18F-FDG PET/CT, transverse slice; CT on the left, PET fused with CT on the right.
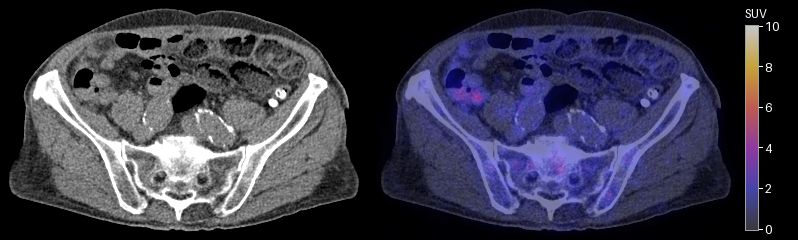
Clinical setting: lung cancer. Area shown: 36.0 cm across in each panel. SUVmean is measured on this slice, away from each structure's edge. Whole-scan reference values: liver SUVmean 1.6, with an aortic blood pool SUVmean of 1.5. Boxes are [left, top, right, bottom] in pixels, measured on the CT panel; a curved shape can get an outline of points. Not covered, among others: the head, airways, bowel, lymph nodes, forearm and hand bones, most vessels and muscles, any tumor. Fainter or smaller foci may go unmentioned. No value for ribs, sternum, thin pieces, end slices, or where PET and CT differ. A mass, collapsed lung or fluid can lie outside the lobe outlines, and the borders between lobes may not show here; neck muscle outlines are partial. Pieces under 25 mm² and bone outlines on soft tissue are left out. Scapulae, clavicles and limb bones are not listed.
The slice passes through the pelvis.
| Structure | Location | Uptake |
|---|---|---|
| left iliac artery | [195, 110, 235, 145] | SUVmean about 1.5, similar to the liver |
| right iliac artery | [143, 101, 166, 125] | SUVmean about 1.4, similar to the liver |
| left iliac vein | [183, 116, 206, 137] | SUVmean about 1.3, below the liver |
| right iliac vein | [133, 124, 149, 138] | - |
| left deep back muscles | [186, 207, 211, 223] | SUVmean about 0.9 |
| right deep back muscles | [147, 201, 172, 222] | SUVmean about 0.9 |
| left gluteus maximus | outline 312,172 320,173 320,180 311,191 251,217 236,217 261,193 286,186 | SUVmean about 0.6 |
| right gluteus maximus | outline 52,167 65,170 79,181 102,190 119,206 119,214 104,211 82,198 67,194 53,182 | SUVmean about 0.6 |
| left gluteus medius | outline 330,107 336,107 340,113 339,138 331,154 266,188 256,189 256,181 267,164 316,132 323,125 | SUVmean about 0.8 |
| right gluteus medius | [32, 106, 108, 186] | SUVmean about 0.8 |
| left gluteus minimus | outline 321,93 326,95 326,105 319,123 291,148 275,155 278,147 303,126 | SUVmean about 0.8 |
| right gluteus minimus | [58, 116, 80, 135] | - |
| left iliopsoas | outline 304,81 306,89 282,125 263,140 250,140 242,129 224,117 224,106 233,99 254,102 269,115 294,95 | SUVmean about 1.1 |
| right iliopsoas | [70, 92, 142, 137] | SUVmean about 1.2 |
| left hip bone | outline 310,73 322,78 326,86 317,95 308,117 294,134 269,153 239,208 224,214 221,207 238,180 247,146 259,144 283,125 309,86 | SUVmean about 1.7 |
| right hip bone | outline 55,69 77,114 99,135 120,142 120,157 143,203 140,212 121,206 103,156 92,139 40,95 33,95 39,76 | SUVmean about 1.6 |
| sacrum | [123, 136, 243, 218] | SUVmean about 1.9 |